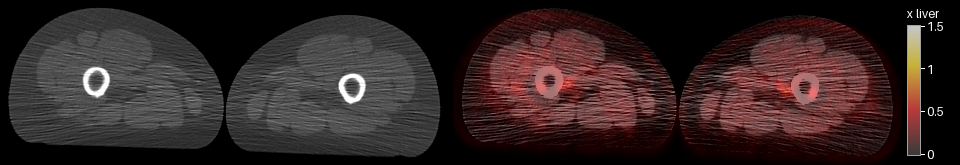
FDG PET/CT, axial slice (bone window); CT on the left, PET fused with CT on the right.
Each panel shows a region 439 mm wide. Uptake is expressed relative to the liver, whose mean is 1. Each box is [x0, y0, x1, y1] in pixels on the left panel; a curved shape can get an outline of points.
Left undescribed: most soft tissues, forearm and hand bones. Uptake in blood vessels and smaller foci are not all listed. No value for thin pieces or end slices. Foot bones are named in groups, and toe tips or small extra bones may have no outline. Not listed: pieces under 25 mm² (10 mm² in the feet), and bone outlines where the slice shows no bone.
The slice passes through the thighs.
| Structure | Location | Uptake |
|---|---|---|
| left femur | [338, 72, 366, 104] | mean uptake 0.2 times the liver's |
| right femur | [82, 66, 110, 98] | mean uptake 0.3 times the liver's |